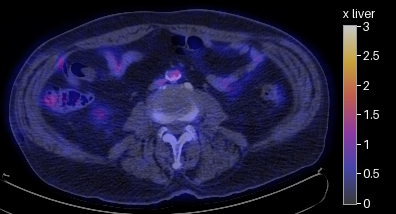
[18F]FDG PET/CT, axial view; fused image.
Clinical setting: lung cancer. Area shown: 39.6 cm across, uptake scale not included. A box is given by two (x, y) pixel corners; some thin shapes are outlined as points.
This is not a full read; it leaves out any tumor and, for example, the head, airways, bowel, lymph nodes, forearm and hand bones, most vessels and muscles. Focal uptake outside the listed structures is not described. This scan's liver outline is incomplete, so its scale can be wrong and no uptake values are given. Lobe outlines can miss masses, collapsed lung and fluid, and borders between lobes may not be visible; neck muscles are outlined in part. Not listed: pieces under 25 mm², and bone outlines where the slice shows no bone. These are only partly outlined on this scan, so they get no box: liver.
The slice passes through the abdomen.
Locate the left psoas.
At (201, 93)-(223, 125).
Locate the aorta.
At (171, 71)-(175, 78).
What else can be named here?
Right psoas: (126, 103)-(147, 132)
Inferior vena cava: (149, 79)-(163, 88)
Left deep back muscles: (184, 137)-(234, 180)
Right deep back muscles: (124, 143)-(170, 182)
Vertebrae (parts of two levels): (156, 111)-(196, 122) and (186, 125)-(196, 138) and (157, 127)-(166, 138) and outline (185, 133) (190, 136) (190, 139) (186, 140) (180, 148) (179, 165) (176, 168) (173, 166) (172, 145) (163, 137) (169, 134) (177, 141)